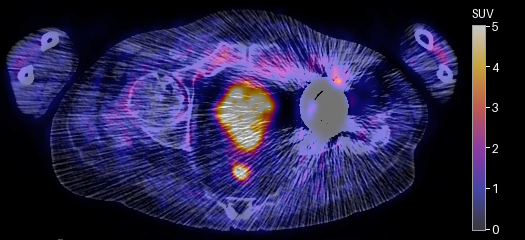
PET/CT with FDG, axial view; PET fused with CT.
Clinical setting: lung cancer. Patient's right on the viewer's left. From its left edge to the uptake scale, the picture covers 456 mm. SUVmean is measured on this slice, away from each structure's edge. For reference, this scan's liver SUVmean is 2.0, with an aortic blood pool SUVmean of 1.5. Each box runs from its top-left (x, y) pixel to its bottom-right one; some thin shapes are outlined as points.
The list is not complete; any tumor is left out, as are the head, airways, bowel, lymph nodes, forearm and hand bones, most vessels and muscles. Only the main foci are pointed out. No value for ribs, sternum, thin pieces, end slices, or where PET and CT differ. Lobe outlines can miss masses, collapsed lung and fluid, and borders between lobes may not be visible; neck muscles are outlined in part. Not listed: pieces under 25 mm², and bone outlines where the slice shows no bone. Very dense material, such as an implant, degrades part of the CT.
Pelvis.
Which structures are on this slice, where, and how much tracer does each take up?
[{"structure": "left femoral artery", "location": "(303, 62) to (311, 70)"}, {"structure": "right femoral artery", "location": "(169, 50) to (179, 58)"}, {"structure": "right femoral vein", "location": "(178, 51) to (187, 61)"}, {"structure": "left gluteus maximus", "location": "(283, 168) to (368, 209)", "uptake": "mean SUV 0.7"}, {"structure": "right gluteus maximus", "location": "(91, 153) to (203, 210)", "uptake": "mean SUV 0.7"}, {"structure": "right gluteus medius", "location": "(74, 108) to (111, 147)", "uptake": "mean SUV 1.0"}, {"structure": "right iliopsoas muscle", "location": "(138, 54) to (148, 59)"}, {"structure": "left pelvic bone", "location": "outline (254, 45) (273, 46) (274, 59) (280, 66) (307, 70) (314, 66) (322, 68) (327, 63) (344, 73) (344, 81) (339, 84) (321, 82) (315, 85) (308, 103) (315, 122) (329, 130) (339, 131) (336, 136) (344, 140) (342, 147) (313, 159) (301, 155) (295, 134) (303, 122) (300, 113) (303, 90) (252, 67) (249, 50)", "uptake": "mean SUV 1.1"}, {"structure": "right pelvic bone", "location": "outline (223, 42) (242, 45) (245, 61) (197, 80) (188, 125) (190, 150) (155, 141) (144, 132) (144, 125) (170, 117) (180, 98) (181, 90) (166, 76) (207, 56)", "uptake": "mean SUV 1.3"}, {"structure": "sacrum", "location": "(218, 194) to (276, 218)", "uptake": "mean SUV 0.8"}, {"structure": "left femur", "location": "(299, 79) to (353, 133) and (357, 131) to (388, 152)", "uptake": "mean SUV 0.2"}, {"structure": "right femur", "location": "(122, 73) to (183, 126) and (114, 139) to (126, 145)", "uptake": "mean SUV 0.9"}]
There is also increased uptake at (220, 87) to (271, 148) and (234, 166) to (246, 178) (brightest of these: peak above the display maximum of SUV 5).